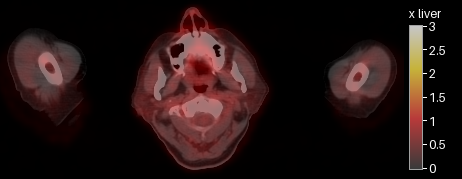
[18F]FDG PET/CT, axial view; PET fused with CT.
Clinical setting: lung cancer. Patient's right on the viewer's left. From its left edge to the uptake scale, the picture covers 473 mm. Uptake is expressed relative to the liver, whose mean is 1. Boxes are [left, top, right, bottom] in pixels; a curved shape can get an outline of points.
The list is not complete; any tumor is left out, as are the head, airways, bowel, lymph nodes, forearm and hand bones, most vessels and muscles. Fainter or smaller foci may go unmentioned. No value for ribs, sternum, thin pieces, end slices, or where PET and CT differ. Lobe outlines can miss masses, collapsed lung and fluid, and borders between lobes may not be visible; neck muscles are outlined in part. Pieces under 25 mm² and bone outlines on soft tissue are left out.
Level of the upper cervical spine.
The left humerus is at [346, 63, 368, 90], mean uptake 0.5 times the liver's. The right humerus is at [39, 52, 61, 84], mean uptake 0.5 times the liver's. The cervical vertebrae (parts of two levels) are at [169, 98, 197, 116] and [210, 100, 221, 113] and [197, 100, 218, 115].